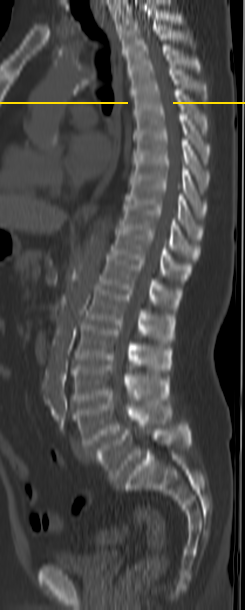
The yellow line on this side view shows where the following axial slice lies.
Level: T5.
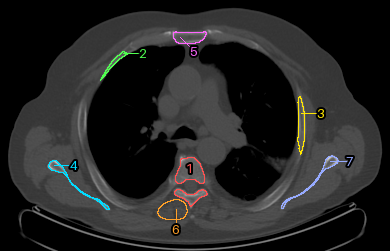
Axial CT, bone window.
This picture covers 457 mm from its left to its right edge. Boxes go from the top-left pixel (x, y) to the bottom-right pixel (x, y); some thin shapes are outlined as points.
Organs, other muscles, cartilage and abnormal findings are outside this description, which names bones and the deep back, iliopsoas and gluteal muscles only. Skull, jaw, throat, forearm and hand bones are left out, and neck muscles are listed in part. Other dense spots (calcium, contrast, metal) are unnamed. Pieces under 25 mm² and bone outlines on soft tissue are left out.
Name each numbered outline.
1: T5 vertebra
2: right 3rd rib
3: left 4th rib
4: right scapula
5: sternum
6: right deep back muscles
7: left scapula
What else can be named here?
Left 5th rib: outline (282, 185) (287, 186) (285, 190) (270, 205) (260, 210) (250, 210) (250, 208) (256, 207)
Right 4th rib: (78, 104) to (85, 142)
Right 5th rib: outline (90, 167) (97, 172) (113, 198) (129, 208) (114, 204) (100, 192) (91, 176)
Right 6th rib: (170, 181) to (174, 187)
Left deep back muscles: (196, 199) to (225, 219)